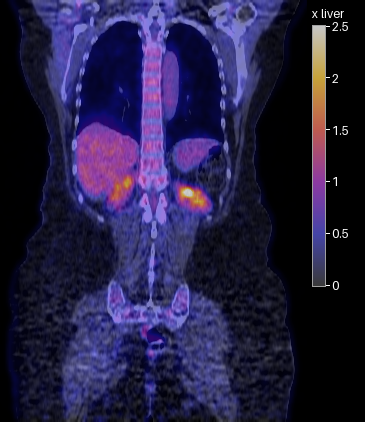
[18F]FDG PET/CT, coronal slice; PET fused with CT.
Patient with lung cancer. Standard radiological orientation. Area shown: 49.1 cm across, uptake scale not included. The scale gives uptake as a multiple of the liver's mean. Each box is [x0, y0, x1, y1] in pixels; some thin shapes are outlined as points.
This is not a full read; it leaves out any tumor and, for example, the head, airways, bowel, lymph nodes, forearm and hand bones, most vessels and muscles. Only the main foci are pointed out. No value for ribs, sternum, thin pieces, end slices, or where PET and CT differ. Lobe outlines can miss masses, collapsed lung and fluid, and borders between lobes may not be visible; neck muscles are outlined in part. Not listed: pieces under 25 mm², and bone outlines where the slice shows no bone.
The plane lies in the back part of the trunk.
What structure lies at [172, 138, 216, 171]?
Spleen, mean uptake 0.8 times the liver's.
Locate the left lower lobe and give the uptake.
At [167, 66, 223, 149]; mean uptake 0.2 times the liver's.
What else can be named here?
Right kidney: [107, 175, 133, 208]; mean uptake 1.5 times the liver's
Left ilium: [172, 284, 188, 324]; mean uptake 0.7 times the liver's
Right deep back muscles: [114, 219, 150, 302] and [136, 0, 150, 15]; mean uptake 0.3 times the liver's
Right ribs: [105, 16, 133, 27] and [92, 38, 96, 43] and [83, 53, 88, 62] and [80, 69, 83, 77] and [76, 84, 80, 93] and [76, 100, 80, 108] and [75, 116, 77, 127] and [72, 141, 75, 149] and [73, 166, 75, 174] and [78, 194, 81, 202] and [98, 216, 102, 221]
Right humerus: [62, 6, 70, 15]
Left upper lobe: [167, 25, 217, 68]; mean uptake 0.2 times the liver's
Left ribs: outline 178,19 187,19 188,22 195,22 196,25 200,25 200,27 203,28 205,33 201,33 201,31 197,30 196,27 192,27 191,24 185,24 184,21 178,21 and [212, 44, 217, 52] and [218, 59, 222, 68] and [220, 72, 223, 80] and [221, 84, 225, 93] and [221, 100, 224, 108] and [221, 119, 224, 130] and [224, 141, 228, 152] and [227, 169, 230, 177] and [220, 197, 222, 205] and [207, 216, 211, 221]
Right clavicle: [78, 0, 98, 12]
Liver: [75, 122, 137, 202]; here 1.1 times the whole liver's mean
Left gluteus maximus: [182, 297, 236, 421]; mean uptake 0.3 times the liver's
Left kidney: [174, 181, 211, 215]; mean uptake 1.6 times the liver's
Left humerus: [235, 3, 255, 27]; mean uptake 0.2 times the liver's
Right gluteus maximus: [63, 291, 121, 415]; mean uptake 0.3 times the liver's
Aorta: [163, 50, 178, 121]; mean uptake 0.7 times the liver's
Right ilium: [107, 281, 124, 321]; mean uptake 0.6 times the liver's
Left scapula: outline 216,16 234,16 237,24 242,25 244,28 241,40 246,74 245,80 240,81 242,93 238,102 234,102 234,97 237,93 235,47 229,34 224,33 220,27 217,27 and [239, 0, 242, 5]; mean uptake 0.5 times the liver's
Left deep back muscles: [154, 216, 193, 302] and [163, 0, 173, 15]; mean uptake 0.3 times the liver's
Right upper lobe: [87, 22, 140, 65]; mean uptake 0.3 times the liver's
Vertebrae (parts of 18 levels): [154, 0, 158, 5] and [148, 6, 162, 18] and [135, 13, 151, 24] and [158, 19, 171, 24] and [144, 25, 163, 46] and [144, 47, 161, 62] and [143, 63, 160, 74] and [143, 75, 159, 90] and [143, 91, 160, 105] and [142, 106, 160, 121] and [141, 122, 162, 137] and [141, 138, 162, 155] and [140, 156, 165, 174] and [139, 175, 165, 190] and [140, 194, 150, 221] and [157, 194, 166, 221] and [161, 209, 165, 221] and [142, 213, 146, 221] and [151, 222, 156, 237] and [151, 244, 154, 258] and [148, 259, 153, 274] and [149, 278, 153, 287]; mean uptake 0.9 times the liver's
Right scapula: outline 90,19 92,19 91,27 91,25 89,24 88,27 86,27 85,30 82,31 82,33 78,33 76,40 74,41 70,53 69,68 66,72 64,81 64,93 66,94 66,99 62,99 61,88 67,68 70,50 73,43 74,25 88,25 and [60, 0, 78, 5]
Right lower lobe: [77, 50, 141, 143]; mean uptake 0.3 times the liver's
Left clavicle: [209, 3, 226, 18]
Sacrum and coccyx: [119, 297, 177, 327]; mean uptake 0.6 times the liver's
Increased uptake in or close to the left kidney lies at [182, 188, 192, 196] and [196, 200, 200, 202]; highest among them: peak above 2.5 times the liver's mean, the top of the scale.